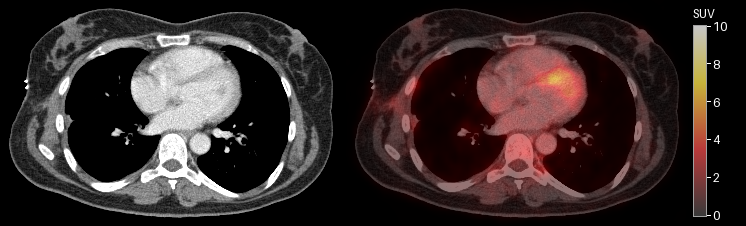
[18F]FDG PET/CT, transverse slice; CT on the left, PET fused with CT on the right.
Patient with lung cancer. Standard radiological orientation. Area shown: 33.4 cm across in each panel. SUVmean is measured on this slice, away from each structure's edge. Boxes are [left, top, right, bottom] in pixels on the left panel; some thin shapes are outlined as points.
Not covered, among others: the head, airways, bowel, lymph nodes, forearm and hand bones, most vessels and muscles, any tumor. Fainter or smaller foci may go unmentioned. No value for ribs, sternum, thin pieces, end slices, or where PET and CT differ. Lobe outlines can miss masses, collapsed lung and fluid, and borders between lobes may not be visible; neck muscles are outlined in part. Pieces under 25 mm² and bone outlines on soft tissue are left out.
Chest.
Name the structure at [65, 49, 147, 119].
Right middle lobe, SUVmean 0.5.
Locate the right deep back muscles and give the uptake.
At [129, 178, 168, 199]; SUVmean 1.2.
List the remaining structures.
Myocardium: outline 222,64 235,70 241,80 238,103 224,114 217,109 228,96 227,77 220,76 207,83 186,80 200,70; SUVmean 4.2
Aorta: [189, 133, 210, 154]; SUVmean 2.3
Left deep back muscles: [177, 180, 213, 202]; SUVmean 0.8
Right atrium: [129, 66, 168, 111]; SUVmean 1.8
Vertebrae (parts of two levels): outline 171,133 184,141 185,165 195,172 199,183 185,176 164,174 143,182 143,173 160,165 160,143 and [169, 180, 176, 188]; SUVmean 2.9
Left upper lobe: [223, 46, 287, 120]; SUVmean 0.5
Sternum: [158, 35, 189, 45]
Left lower lobe: [197, 103, 288, 191]; SUVmean 0.7
Right ribs: [89, 47, 104, 57] and [59, 78, 68, 94] and [57, 115, 62, 131] and [65, 150, 76, 171] and [94, 180, 127, 191]
Left atrium: [152, 98, 216, 129]; SUVmean 1.9
Left ribs: [248, 44, 256, 52] and [282, 78, 290, 97] and [288, 123, 295, 140] and [265, 164, 282, 188] and [196, 171, 233, 196]
Right ventricle: [157, 46, 222, 80]; SUVmean 1.8
Right scapula: [40, 146, 52, 158]
Right lower lobe: [68, 113, 159, 180]; SUVmean 0.7
Left ventricle: [182, 77, 228, 108]; SUVmean 2.8